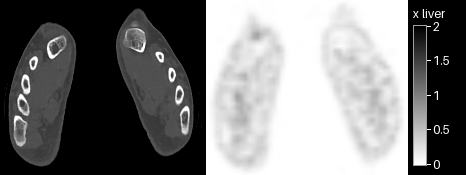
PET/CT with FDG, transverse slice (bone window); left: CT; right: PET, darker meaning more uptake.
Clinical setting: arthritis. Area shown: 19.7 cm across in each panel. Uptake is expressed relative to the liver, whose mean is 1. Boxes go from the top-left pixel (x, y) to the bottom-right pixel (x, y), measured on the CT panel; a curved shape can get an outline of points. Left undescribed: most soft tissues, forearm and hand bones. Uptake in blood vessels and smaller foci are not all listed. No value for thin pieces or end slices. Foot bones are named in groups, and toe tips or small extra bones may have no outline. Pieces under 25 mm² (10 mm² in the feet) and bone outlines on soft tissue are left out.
Ankle or foot level.
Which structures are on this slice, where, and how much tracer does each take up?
[{"structure": "left metatarsals", "location": "outline (155, 50) (163, 53) (182, 86) (189, 107) (186, 134) (181, 131) (175, 87) (170, 82) (166, 64) (159, 62) and (124, 24) to (146, 52)", "uptake": "about 0.1 x liver"}, {"structure": "right metatarsals", "location": "(14, 55) to (37, 146) and (46, 32) to (66, 59)", "uptake": "about 0.2 x liver"}, {"structure": "left toe bones", "location": "(132, 20) to (138, 23)"}]